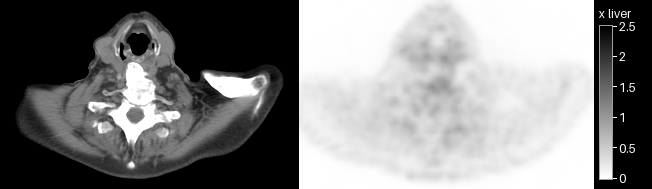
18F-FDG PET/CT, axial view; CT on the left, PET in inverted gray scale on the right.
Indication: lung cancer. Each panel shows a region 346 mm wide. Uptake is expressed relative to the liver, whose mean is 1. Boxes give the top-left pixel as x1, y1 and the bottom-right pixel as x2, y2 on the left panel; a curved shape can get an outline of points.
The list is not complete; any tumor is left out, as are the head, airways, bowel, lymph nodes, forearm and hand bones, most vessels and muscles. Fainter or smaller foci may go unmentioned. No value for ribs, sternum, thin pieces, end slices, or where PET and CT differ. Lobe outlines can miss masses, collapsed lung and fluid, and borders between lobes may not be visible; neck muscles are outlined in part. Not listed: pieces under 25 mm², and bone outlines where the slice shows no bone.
Level of the thoracic inlet.
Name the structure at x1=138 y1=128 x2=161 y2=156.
Left deep back muscles, mean uptake 0.6 times the liver's.
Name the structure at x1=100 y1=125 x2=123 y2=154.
Right deep back muscles, mean uptake 0.4 times the liver's.
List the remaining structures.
Right rib: x1=88 y1=102 x2=107 y2=111
Left rib: x1=169 y1=111 x2=179 y2=118
Left clavicle: x1=207 y1=76 x2=258 y2=96; mean uptake 0.2 times the liver's
Vertebrae (parts of four levels): x1=127 y1=65 x2=151 y2=84 and x1=121 y1=82 x2=155 y2=104 and outline 125,101 131,105 125,113 131,124 137,124 144,118 143,107 148,105 153,105 156,113 168,112 170,121 155,122 143,129 133,144 129,144 122,127 106,113 104,107 109,105 112,109 117,109 and x1=98 y1=122 x2=110 y2=132 and x1=158 y1=129 x2=167 y2=137 and x1=128 y1=163 x2=133 y2=167; mean uptake 0.7 times the liver's